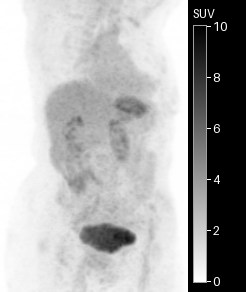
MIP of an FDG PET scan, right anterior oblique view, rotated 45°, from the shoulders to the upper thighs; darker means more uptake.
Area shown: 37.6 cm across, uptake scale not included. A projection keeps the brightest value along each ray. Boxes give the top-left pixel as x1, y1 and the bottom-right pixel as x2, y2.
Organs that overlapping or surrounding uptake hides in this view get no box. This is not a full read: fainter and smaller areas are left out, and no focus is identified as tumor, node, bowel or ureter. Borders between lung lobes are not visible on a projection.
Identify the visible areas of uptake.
Organs that stand out:
Heart: x1=86 y1=59 x2=159 y2=102; SUV up to 3.5 here
Liver: x1=43 y1=79 x2=147 y2=172; around SUV 3.2 as projected
Right kidney: x1=57 y1=112 x2=92 y2=157; SUV up to 6.0 here
Left kidney: x1=103 y1=116 x2=133 y2=166; SUV up to 5.3 here
Bladder: x1=78 y1=222 x2=137 y2=255; SUV up to 9.3 here
Further increased uptake at x1=76 y1=176 x2=84 y2=189 (SUV up to 4.7 here) lies outside the named organs, though on this projection it may overlap them.